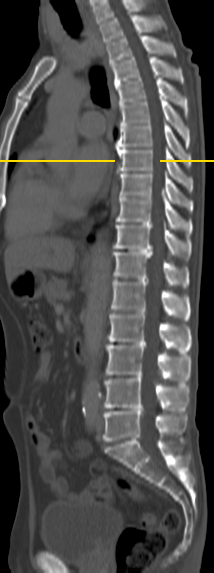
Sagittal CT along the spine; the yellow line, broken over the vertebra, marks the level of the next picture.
The line runs through the body of T8.
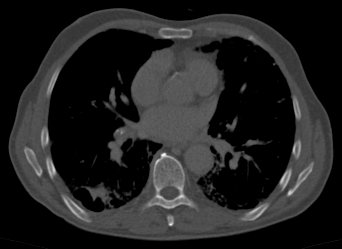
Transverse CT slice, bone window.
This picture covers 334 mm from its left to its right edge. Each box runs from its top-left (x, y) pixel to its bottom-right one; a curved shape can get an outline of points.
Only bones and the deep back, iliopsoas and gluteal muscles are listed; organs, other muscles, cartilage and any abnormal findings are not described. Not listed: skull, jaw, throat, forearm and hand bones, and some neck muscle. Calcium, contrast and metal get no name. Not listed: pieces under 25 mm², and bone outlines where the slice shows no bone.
Labeled structures:
- Part of T7: (168, 214) to (173, 225)
- T8: (140, 154) to (198, 211)
- Left rib 4: (248, 35) to (261, 45)
- Left rib 5: (293, 97) to (299, 119)
- Left rib 6: (293, 141) to (299, 159)
- Left rib 7: (279, 169) to (290, 191)
- Left rib 8: (240, 204) to (267, 220)
- Right rib 5: (46, 70) to (58, 96)
- Right rib 6: (42, 127) to (47, 148)
- Right rib 7: (46, 158) to (55, 179)
- Right rib 8: (63, 197) to (90, 222)
- Sternum: (159, 27) to (191, 37)
- Left scapula: (288, 163) to (312, 194)
- Right scapula: (24, 147) to (42, 175)
- Left paraspinal muscles: (176, 209) to (218, 226)
- Right paraspinal muscles: (127, 209) to (164, 228)